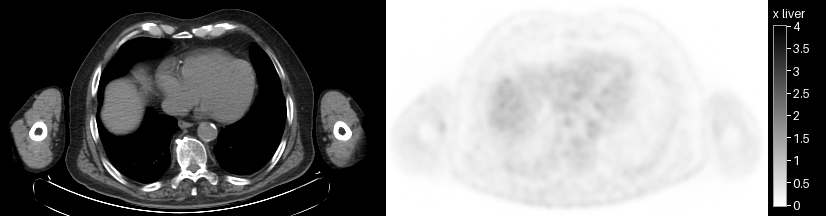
18F-FDG PET/CT, transverse slice; CT on the left, PET in inverted gray scale on the right.
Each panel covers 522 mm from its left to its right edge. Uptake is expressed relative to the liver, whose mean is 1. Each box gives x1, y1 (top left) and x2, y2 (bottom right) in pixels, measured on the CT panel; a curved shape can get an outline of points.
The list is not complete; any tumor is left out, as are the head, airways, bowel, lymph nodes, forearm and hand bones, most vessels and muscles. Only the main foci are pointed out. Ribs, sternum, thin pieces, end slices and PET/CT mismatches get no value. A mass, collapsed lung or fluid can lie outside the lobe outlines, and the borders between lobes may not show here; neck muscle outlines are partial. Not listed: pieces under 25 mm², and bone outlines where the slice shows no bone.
Level of the lung bases and upper abdomen.
| Structure | Location | Uptake |
|---|---|---|
| liver | x1=101 y1=80 x2=143 y2=132 and x1=138 y1=75 x2=146 y2=86 | mean uptake on this slice 0.9 times the whole liver's mean |
| lower lobe of the left lung | x1=213 y1=87 x2=286 y2=174 | about 0.2 x liver |
| lower lobe of the right lung | x1=97 y1=109 x2=178 y2=182 and x1=98 y1=84 x2=103 y2=107 | about 0.4 x liver |
| middle lobe of the right lung | outline 136,38 166,39 168,42 158,54 136,58 123,73 99,84 104,70 117,56 123,44 | about 0.2 x liver |
| upper lobe of the left lung | x1=250 y1=43 x2=280 y2=94 | about 0.2 x liver |
| heart muscle | outline 232,59 246,60 253,66 256,86 253,97 241,116 231,121 220,121 210,114 227,115 241,105 250,87 251,75 248,67 242,63 230,66 207,92 202,103 198,94 215,70 | about 0.5 x liver |
| left atrium | x1=200 y1=105 x2=208 y2=113 | - |
| right atrium | x1=156 y1=66 x2=196 y2=113 | about 0.7 x liver |
| left ventricle | x1=203 y1=64 x2=250 y2=114 | about 0.7 x liver |
| right ventricle | x1=178 y1=50 x2=232 y2=94 | about 0.7 x liver |
| aorta | x1=197 y1=122 x2=218 y2=140 | about 0.8 x liver |
| IVC | x1=162 y1=101 x2=185 y2=115 | - |
| left paraspinal muscles | x1=198 y1=181 x2=231 y2=195 | about 0.3 x liver |
| right paraspinal muscles | x1=157 y1=181 x2=190 y2=197 | about 0.3 x liver |
| left humerus | x1=334 y1=121 x2=350 y2=140 | about 0.2 x liver |
| right humerus | x1=30 y1=121 x2=46 y2=140 | about 0.1 x liver |
| sternum | x1=175 y1=32 x2=191 y2=37 | - |
| vertebrae (parts of two levels) | x1=172 y1=138 x2=216 y2=187 and x1=192 y1=188 x2=195 y2=194 | about 0.6 x liver |
| right ribs | x1=92 y1=69 x2=99 y2=95 and x1=90 y1=118 x2=98 y2=141 and x1=105 y1=162 x2=125 y2=183 and x1=144 y1=182 x2=161 y2=190 | - |
| left ribs | x1=270 y1=55 x2=283 y2=77 and x1=286 y1=98 x2=292 y2=123 and x1=268 y1=141 x2=285 y2=170 and x1=226 y1=176 x2=247 y2=184 | - |